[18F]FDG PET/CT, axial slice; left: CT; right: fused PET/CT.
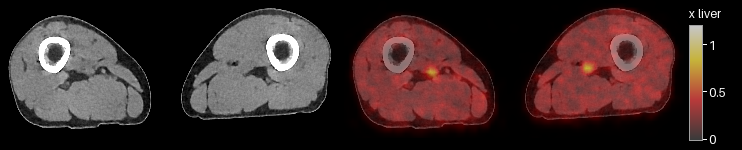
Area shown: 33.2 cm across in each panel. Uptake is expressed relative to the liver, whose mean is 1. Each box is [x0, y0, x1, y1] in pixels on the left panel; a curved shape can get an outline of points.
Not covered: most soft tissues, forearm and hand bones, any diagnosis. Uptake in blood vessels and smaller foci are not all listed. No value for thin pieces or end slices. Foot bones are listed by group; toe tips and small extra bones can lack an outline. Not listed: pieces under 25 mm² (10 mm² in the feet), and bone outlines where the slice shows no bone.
Thigh level.
[{"structure": "left femur", "location": "[266, 33, 299, 71]", "uptake": "mean uptake 0.1 times the liver's"}, {"structure": "right femur", "location": "[39, 35, 70, 72]", "uptake": "mean uptake 0.1 times the liver's"}]